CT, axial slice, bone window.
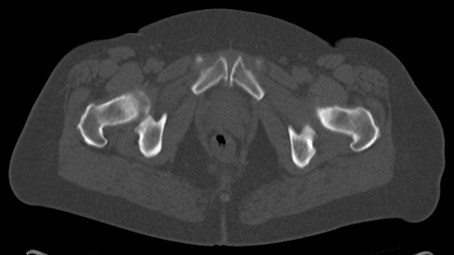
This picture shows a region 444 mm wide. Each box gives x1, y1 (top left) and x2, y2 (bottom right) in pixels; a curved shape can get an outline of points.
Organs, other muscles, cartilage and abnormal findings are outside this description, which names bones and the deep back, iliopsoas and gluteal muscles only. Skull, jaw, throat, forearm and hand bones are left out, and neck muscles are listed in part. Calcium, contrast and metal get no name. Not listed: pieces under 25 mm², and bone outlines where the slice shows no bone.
The slice passes through the pelvis.
[{"structure": "left ischium", "location": "x1=288 y1=126 x2=315 y2=168"}, {"structure": "left pubis", "location": "x1=230 y1=57 x2=264 y2=100"}, {"structure": "right acetabulum and ischium", "location": "x1=136 y1=114 x2=166 y2=157"}, {"structure": "right pubis", "location": "x1=191 y1=55 x2=227 y2=94"}, {"structure": "coccyx or lowest sacrum", "location": "x1=220 y1=194 x2=229 y2=200"}, {"structure": "left femur", "location": "x1=314 y1=105 x2=379 y2=151"}, {"structure": "right femur", "location": "x1=77 y1=89 x2=150 y2=147"}, {"structure": "left gluteus maximus", "location": "x1=244 y1=146 x2=390 y2=222"}, {"structure": "right gluteus maximus", "location": "x1=62 y1=143 x2=199 y2=219"}, {"structure": "left iliopsoas muscle", "location": "x1=311 y1=77 x2=346 y2=102"}, {"structure": "right iliopsoas muscle", "location": "x1=110 y1=63 x2=142 y2=86"}]